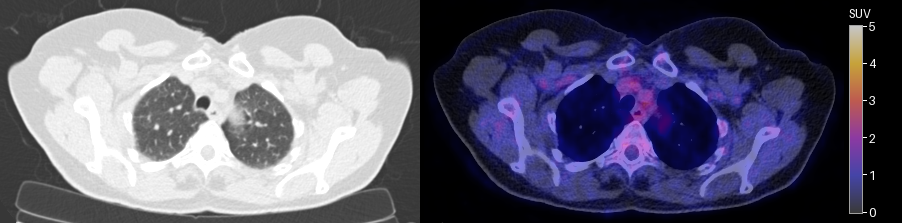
18F-FDG PET/CT, axial view (lung window); left: CT; right: fused PET/CT.
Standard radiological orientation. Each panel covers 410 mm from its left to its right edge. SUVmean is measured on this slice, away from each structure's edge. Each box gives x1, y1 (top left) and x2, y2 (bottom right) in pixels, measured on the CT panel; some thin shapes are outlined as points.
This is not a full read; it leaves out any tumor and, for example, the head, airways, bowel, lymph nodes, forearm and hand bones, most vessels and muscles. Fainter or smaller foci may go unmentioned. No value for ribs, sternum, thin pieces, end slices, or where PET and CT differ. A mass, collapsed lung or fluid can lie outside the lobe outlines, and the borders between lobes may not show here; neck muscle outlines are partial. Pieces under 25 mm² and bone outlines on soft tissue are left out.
The slice passes through the chest.
[{"structure": "left upper lobe", "location": "x1=221 y1=84 x2=293 y2=169", "uptake": "SUVmean 0.6"}, {"structure": "right upper lobe", "location": "x1=132 y1=76 x2=207 y2=160", "uptake": "SUVmean 0.6"}, {"structure": "left deep back muscles", "location": "x1=211 y1=167 x2=239 y2=186", "uptake": "SUVmean 0.7"}, {"structure": "right deep back muscles", "location": "x1=172 y1=165 x2=200 y2=187", "uptake": "SUVmean 0.6"}, {"structure": "left clavicle", "location": "x1=229 y1=54 x2=252 y2=75", "uptake": "SUVmean 1.1"}, {"structure": "right clavicle", "location": "x1=183 y1=51 x2=209 y2=68", "uptake": "SUVmean 1.2"}, {"structure": "left scapula", "location": "outline 340,127 351,127 354,133 338,143 323,172 327,189 317,192 314,175 300,173 284,184 279,195 277,188 283,179 320,159 333,133", "uptake": "SUVmean 1.0"}, {"structure": "right scapula", "location": "outline 83,97 90,98 94,104 99,117 99,134 105,146 120,153 132,165 132,184 123,163 120,166 109,164 111,160 119,159 114,156 103,159 98,173 88,168 87,165 95,159 90,126 74,108 75,102", "uptake": "SUVmean 1.1"}, {"structure": "vertebrae (parts of two levels)", "location": "x1=195 y1=121 x2=220 y2=137 and outline 200,136 222,139 220,152 236,167 217,164 204,174 193,161 177,166 181,158 194,151 195,138"}, {"structure": "right ribs", "location": "x1=141 y1=75 x2=168 y2=94 and x1=124 y1=113 x2=131 y2=132 and x1=172 y1=141 x2=192 y2=165 and x1=129 y1=150 x2=137 y2=161 and x1=143 y1=161 x2=168 y2=171"}, {"structure": "left ribs", "location": "x1=263 y1=84 x2=282 y2=101 and x1=292 y1=119 x2=302 y2=137 and x1=224 y1=144 x2=230 y2=155 and x1=291 y1=148 x2=299 y2=161 and x1=274 y1=164 x2=290 y2=174"}]